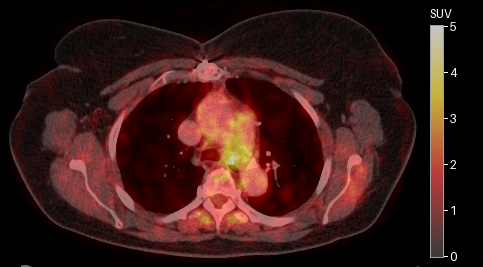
PET/CT with FDG, transverse slice; fused image.
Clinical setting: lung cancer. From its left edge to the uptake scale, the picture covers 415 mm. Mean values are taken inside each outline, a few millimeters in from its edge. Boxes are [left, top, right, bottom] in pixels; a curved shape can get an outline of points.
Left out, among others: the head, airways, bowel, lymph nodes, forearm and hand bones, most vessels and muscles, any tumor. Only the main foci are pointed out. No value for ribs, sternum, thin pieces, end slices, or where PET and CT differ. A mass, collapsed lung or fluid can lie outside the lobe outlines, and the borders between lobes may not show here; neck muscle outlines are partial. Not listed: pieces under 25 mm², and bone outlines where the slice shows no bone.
Thoracic level.
On this slice:
Left lower lobe: [249, 198, 293, 214]
Right lower lobe: outline 197,183 195,192 181,208 168,212 146,208 148,204 170,198
Left upper lobe: [226, 79, 321, 208]; SUVmean 0.6
Right upper lobe: [117, 83, 210, 206]; SUVmean 0.5
Aorta: [197, 96, 233, 145] and [240, 167, 267, 195]; SUVmean 2.0
Pulmonary artery: [237, 116, 253, 151]
Left deep back muscles: [223, 215, 256, 234]; SUVmean 1.6
Right deep back muscles: [182, 213, 215, 232]; SUVmean 2.1
Left scapula: outline 354,154 360,157 360,161 351,167 346,188 332,203 327,213 327,221 323,222 328,205 346,184 348,178 347,162 349,157
Right scapula: outline 73,159 81,160 84,163 89,188 116,215 121,222 119,227 116,226 111,212 104,208 90,193 82,172 70,166
Sternum: [195, 62, 222, 81]
Vertebrae (parts of two levels): [203, 169, 235, 195] and [205, 200, 211, 206] and [223, 201, 233, 208] and [205, 206, 233, 228] and [189, 212, 198, 217] and [236, 212, 247, 220]; SUVmean 2.4
Right ribs: [109, 116, 122, 158] and [117, 187, 134, 209] and outline 200,187 204,197 199,204 190,209 184,217 165,220 166,216 170,216 192,203 196,199 197,190
Left ribs: [294, 92, 318, 126] and [315, 159, 330, 194] and outline 237,190 240,199 256,212 271,218 291,218 291,220 281,225 269,225 252,220 234,200 233,196
There is a focus of increased uptake in the chest, near the midline (peak SUV 4.7 in this picture), at [226, 155, 236, 167].